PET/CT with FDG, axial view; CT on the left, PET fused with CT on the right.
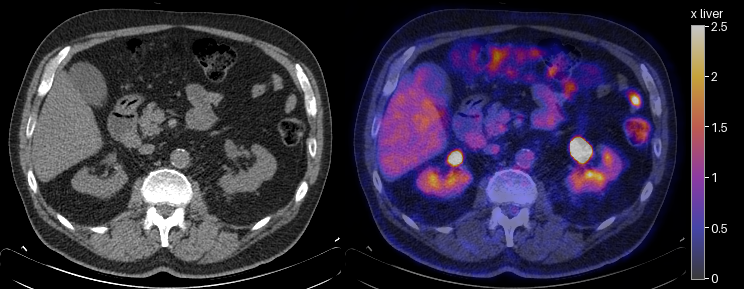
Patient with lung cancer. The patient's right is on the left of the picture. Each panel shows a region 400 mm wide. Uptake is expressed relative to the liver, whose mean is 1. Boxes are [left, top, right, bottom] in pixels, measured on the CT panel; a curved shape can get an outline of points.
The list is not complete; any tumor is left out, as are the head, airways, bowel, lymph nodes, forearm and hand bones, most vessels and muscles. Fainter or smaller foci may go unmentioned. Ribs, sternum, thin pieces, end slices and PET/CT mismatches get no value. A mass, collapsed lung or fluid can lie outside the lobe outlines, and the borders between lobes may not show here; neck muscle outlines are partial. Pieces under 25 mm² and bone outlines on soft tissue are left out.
Abdominal level.
Gallbladder, [69, 62, 106, 105], about 0.7 x liver. The left kidney is at [219, 145, 275, 192], about 1.3 x liver. The right kidney is at [71, 168, 127, 196], about 1.4 x liver. Liver, [32, 71, 102, 182], here 1.1 times the whole liver's mean. The pancreas is at [138, 103, 159, 135], about 0.7 x liver. Stomach with its contents [119, 94, 143, 109]: about 0.4 x liver. Aorta, [170, 149, 189, 167], about 0.8 x liver. The IVC is at [139, 144, 154, 154]. Left paraspinal muscles [170, 223, 233, 260]: about 0.3 x liver. Right paraspinal muscles, [92, 223, 157, 258], about 0.3 x liver. The left psoas muscle is at [193, 185, 204, 212]. Right psoas muscle: [130, 182, 139, 207]. The vertebrae (parts of two levels) are at [142, 169, 190, 202] and [144, 208, 155, 228] and [174, 210, 184, 228] and [153, 214, 176, 246], about 0.5 x liver. Right ribs: [26, 118, 34, 136] and [28, 172, 35, 192] and [58, 215, 72, 228] and [91, 228, 106, 232]. The left ribs are at [309, 140, 316, 156] and [296, 183, 306, 201] and [253, 218, 269, 229].
Increased uptake in or close to the left kidney lies at [225, 137, 246, 162], [241, 171, 250, 176] and [252, 175, 256, 179]; highest among them: peak above the display maximum of 2.5 x liver.
Further areas of uptake in the abdomen or pelvis: [103, 151, 117, 165] and [286, 96, 293, 103]; brightest of these: peak above the display maximum of 2.5 x liver.